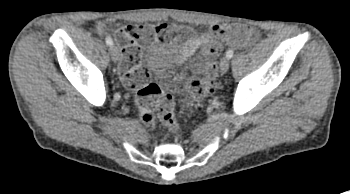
CT, axial slice, soft-tissue window.
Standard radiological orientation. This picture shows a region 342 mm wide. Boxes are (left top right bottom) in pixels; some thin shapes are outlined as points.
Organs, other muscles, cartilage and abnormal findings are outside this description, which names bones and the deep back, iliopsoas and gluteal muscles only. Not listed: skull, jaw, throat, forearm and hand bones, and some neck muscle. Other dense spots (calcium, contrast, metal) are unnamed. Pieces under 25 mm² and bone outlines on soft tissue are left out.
The slice passes through the pelvis.
Labeled structures:
- Left iliac bone: outline 305,32 307,39 296,52 283,79 249,110 236,113 234,96 240,80 260,68 284,40
- Right iliac bone: (50 29 104 105)
- Sacrum: (124 142 216 179)
- Left gluteus maximus: outline 287,119 309,120 310,128 290,141 254,148 223,167 211,168 208,165 217,151 243,136 248,129
- Right gluteus maximus: outline 33,106 87,126 118,143 129,157 130,164 120,164 92,148 54,138 34,118
- Left gluteus medius: outline 321,56 326,57 329,65 330,81 323,107 316,115 250,121 274,100 306,83 313,75 314,63
- Right gluteus medius: outline 23,45 32,52 39,73 71,106 86,112 89,121 64,111 39,107 25,96 14,68 17,49
- Left gluteus minimus: outline 305,45 318,49 307,75 295,87 264,102 268,92 287,78
- Right gluteus minimus: outline 36,37 46,40 56,67 72,83 81,99 60,90 43,70 34,50 33,39
- Left iliopsoas muscle: outline 287,26 295,33 282,39 261,64 244,75 234,71 231,62 236,54 252,48 276,29
- Right iliopsoas muscle: outline 53,19 67,20 103,43 106,49 103,64 93,64 66,31 48,27 47,23